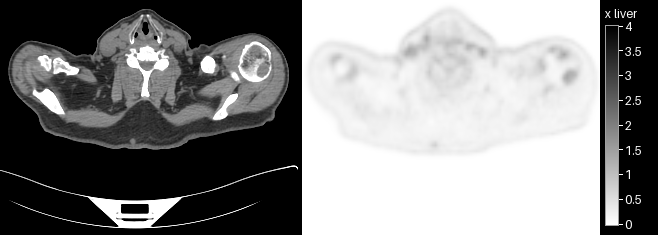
18F-FDG PET/CT, axial slice; left: CT; right: PET, darker meaning more uptake.
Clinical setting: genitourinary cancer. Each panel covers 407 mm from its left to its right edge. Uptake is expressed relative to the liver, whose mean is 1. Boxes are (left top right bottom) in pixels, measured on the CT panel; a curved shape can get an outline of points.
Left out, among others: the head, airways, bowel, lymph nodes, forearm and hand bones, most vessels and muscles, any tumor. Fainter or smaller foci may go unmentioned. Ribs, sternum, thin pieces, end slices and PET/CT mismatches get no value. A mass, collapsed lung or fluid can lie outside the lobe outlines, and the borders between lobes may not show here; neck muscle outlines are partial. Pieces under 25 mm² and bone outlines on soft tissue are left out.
Middle of the neck.
Anatomy and uptake:
Left paraspinal muscles (part): (152 78 163 98); about 0.4 x liver
Right paraspinal muscles (part): (125 83 136 95)
Left clavicle: (201 56 216 73); about 0.3 x liver
Right clavicle: (52 58 78 74); about 0.4 x liver
Left humerus: (238 42 270 81); about 0.5 x liver
Left scapula: outline 231,94 236,94 237,96 228,106 226,115 222,118 214,119 215,114 and (226 69 240 81); about 0.3 x liver
Right scapula: outline 42,55 51,60 52,68 35,77 33,83 38,90 46,88 54,94 63,115 53,111 33,93 31,83 33,68 37,58; about 0.3 x liver
Cervical vertebrae (parts of two levels): (126 46 167 60) and outline 130,57 133,57 134,58 135,58 135,59 137,62 137,64 138,65 138,66 139,67 140,67 142,69 142,70 143,71 144,71 145,72 149,72 150,71 151,71 148,76 148,79 147,80 147,90 148,91 148,95 141,95 141,94 142,93 142,88 143,87 143,83 144,82 144,77 143,76 143,74 142,73 142,72 140,70 140,68 138,66 138,65 135,62 134,62 132,60 128,60 128,58 129,58 and (127 60 137 67) and (160 60 167 64) and (154 61 167 70); about 0.8 x liver